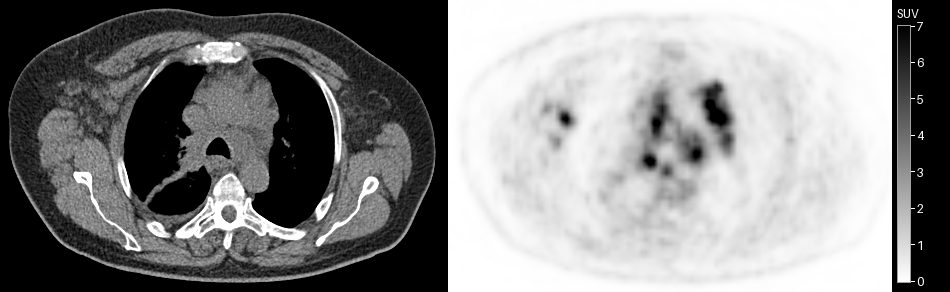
FDG PET/CT, transverse slice; left: CT; right: PET, darker meaning more uptake.
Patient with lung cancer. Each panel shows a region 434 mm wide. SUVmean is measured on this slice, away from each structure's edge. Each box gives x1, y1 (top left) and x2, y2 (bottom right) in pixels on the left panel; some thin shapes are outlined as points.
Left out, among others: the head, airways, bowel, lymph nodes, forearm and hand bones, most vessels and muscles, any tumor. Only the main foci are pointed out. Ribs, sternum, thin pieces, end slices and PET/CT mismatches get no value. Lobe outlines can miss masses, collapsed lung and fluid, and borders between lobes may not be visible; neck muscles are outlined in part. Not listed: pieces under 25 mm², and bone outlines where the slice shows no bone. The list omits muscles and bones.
The slice passes through the chest.
Anatomy and uptake:
- Left lower lobe: x1=253 y1=181 x2=323 y2=226; SUVmean 0.5
- Right lower lobe: x1=149 y1=176 x2=209 y2=213; SUVmean 1.0
- Left upper lobe: x1=254 y1=60 x2=333 y2=189; SUVmean 0.6
- Right upper lobe: x1=125 y1=64 x2=201 y2=199 and x1=196 y1=167 x2=207 y2=179; SUVmean 0.5
- Aorta: x1=210 y1=87 x2=249 y2=125 and x1=240 y1=155 x2=269 y2=192; SUVmean 1.3
An area of increased uptake lies in the chest, left of the midline, next to the left upper lobe, covering x1=244 y1=80 x2=286 y2=155; peak above SUV 7, the top of the scale. Increased uptake in the chest, near the midline, next to the aorta covers x1=187 y1=86 x2=260 y2=180 (peak above SUV 7, the top of the scale). There is a focus of increased uptake in the chest, right of the midline, next to the right upper lobe (peak above SUV 7, the top of the scale), at x1=109 y1=106 x2=126 y2=128. Focal uptake in the chest, right of the midline, at x1=95 y1=105 x2=102 y2=111: peak SUV 3.1 in this picture. Focal uptake in the chest, right of the midline, next to the spine and the right lower lobe, at x1=209 y1=187 x2=216 y2=198: peak SUV 2.7 in this picture. At the edge of a vertebra, degenerative change or muscle can take up FDG; infection, inflammation or a tumor can look the same.